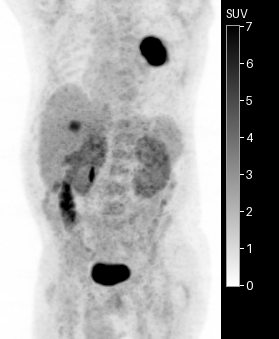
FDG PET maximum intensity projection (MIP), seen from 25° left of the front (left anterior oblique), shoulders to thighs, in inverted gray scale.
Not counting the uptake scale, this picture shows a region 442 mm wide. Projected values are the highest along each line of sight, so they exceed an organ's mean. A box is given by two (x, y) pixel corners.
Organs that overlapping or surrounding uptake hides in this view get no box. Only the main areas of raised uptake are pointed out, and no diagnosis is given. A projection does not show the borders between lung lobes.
From top to bottom:
Liver: (36, 84)-(126, 198); around SUV 2.6 as projected
Spleen: (135, 110)-(187, 161); around SUV 2.3 as projected
Right kidney: (62, 130)-(109, 206); peak above the display maximum of SUV 7
Left kidney: (130, 133)-(173, 203); SUV up to 5.2 here
Bladder: (88, 260)-(133, 287); peak above the display maximum of SUV 7
Increased uptake in the chest, left of the midline covers (138, 35)-(170, 68) (peak above the display maximum of SUV 7).
There is also increased uptake at (58, 179)-(77, 225), (67, 119)-(82, 133), (63, 151)-(78, 165) and (52, 182)-(61, 191) on this projection (highest among them: peak above the display maximum of SUV 7).